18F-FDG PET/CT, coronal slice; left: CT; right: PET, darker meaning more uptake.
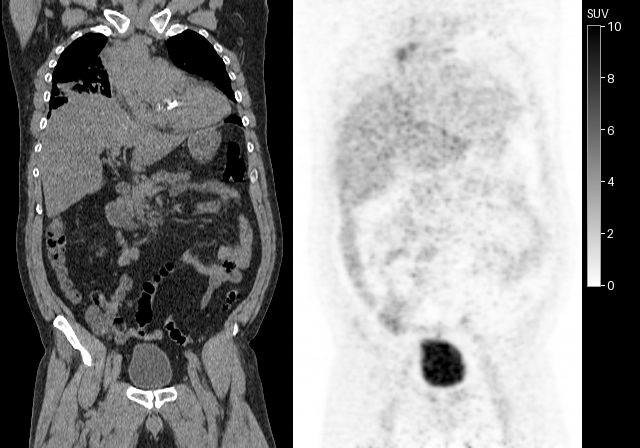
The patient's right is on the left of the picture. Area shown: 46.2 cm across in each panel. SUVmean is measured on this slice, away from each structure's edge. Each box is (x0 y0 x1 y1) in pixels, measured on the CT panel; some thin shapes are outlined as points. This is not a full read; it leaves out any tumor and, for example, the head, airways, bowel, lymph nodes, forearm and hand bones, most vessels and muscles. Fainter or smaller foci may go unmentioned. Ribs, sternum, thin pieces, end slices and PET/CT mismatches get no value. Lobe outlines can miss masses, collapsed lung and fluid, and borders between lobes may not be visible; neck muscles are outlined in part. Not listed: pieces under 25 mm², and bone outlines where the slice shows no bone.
The plane lies in the middle of the trunk.
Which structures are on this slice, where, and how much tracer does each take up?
Structures:
- Urinary bladder: (129 347 170 389); peak above SUV 10, the top of the scale
- Liver: (38 96 186 216); SUVmean 2.7
- Left lower lobe: (225 116 240 125)
- Right lower lobe: (49 99 62 108)
- Right middle lobe: (65 75 97 89) and outline 52,82 55,82 56,91 58,92 56,96 65,97 66,100 63,100 62,98 54,98 53,100 49,100 51,98 and (99 77 109 96)
- Left upper lobe: (166 30 234 100); SUVmean 0.6, well below the liver
- Right upper lobe: (52 34 105 81) and (98 71 106 76); SUVmean 0.7, well below the liver
- Pancreas: outline 159,171 189,172 189,179 184,183 172,186 162,181 157,181 154,185 142,184 142,188 146,193 144,198 148,204 148,209 144,211 152,214 152,220 148,224 147,222 141,222 135,215 131,216 127,213 123,205 124,197 129,194 133,186 140,184; SUVmean 1.6, below the liver
- Stomach: (188 129 220 160); SUVmean 1.8, below the liver
- Myocardium: outline 188,84 206,84 215,88 226,97 229,103 227,115 214,125 193,128 192,130 177,130 165,125 162,114 170,114 177,120 187,124 201,124 202,122 214,120 223,111 223,101 210,91 198,91 184,100 177,100 176,92; SUVmean 1.9, below the liver
- Right atrium: (126 96 158 125); SUVmean 2.0, below the liver
- Left ventricle: (162 92 223 123); SUVmean 1.9, below the liver
- Aorta: (126 41 163 102); SUVmean 1.9, below the liver
- Left external iliac or femoral artery: (185 351 201 370)
- Left femoral artery: (202 377 211 396)
- Right external iliac artery: (112 354 121 363)
- Left external iliac or femoral vein: (188 362 206 398); SUVmean 1.3, below the liver
- Right external iliac or femoral vein: (110 362 120 381); SUVmean 1.3, below the liver
- Portal and splenic vein: (143 184 164 194) and (110 146 119 158); SUVmean 1.9, below the liver
- Pulmonary artery: (148 60 190 89); SUVmean 1.9, below the liver
- Right gluteus minimus: (59 336 67 351)
- Left iliopsoas: (202 321 239 396); SUVmean 0.7
- Right iliopsoas: (72 324 111 408); SUVmean 0.8
- Left pubic bone: (154 388 175 408); SUVmean 2.1
- Left ilium: (234 324 236 335)
- Right ilium: outline 58,315 64,317 81,348 87,352 90,358 89,365 84,363 82,352 78,348 74,348 68,337 53,325 53,321; SUVmean 1.5
- Right pubic bone: (127 386 152 408); SUVmean 1.7
- Left clavicle: (151 9 169 33); SUVmean 1.6
- Right clavicle: (104 9 128 33); SUVmean 1.6
- Right ribs: (91 24 111 35) and (71 32 81 38) and (55 47 62 53) and (49 60 55 66) and (45 73 50 81) and (44 92 48 100) and (40 118 45 128) and (35 142 40 151) and (34 167 37 175) and (37 204 40 213)
- Left ribs: (166 24 186 35) and (199 30 206 36) and (214 43 222 51) and (223 56 229 65) and (229 73 234 80) and (235 92 240 102) and (242 116 248 126) and (248 142 252 151) and (251 171 256 181)
On PET there is increased uptake at (127 339 171 387), in or next to the urinary bladder (peak above SUV 10, the top of the scale).
A focus of increased uptake lies in the chest, right of the midline, at (103 49 113 61); peak SUV 5.5 in this picture. Focal uptake in the chest, right of the midline, at (115 43 122 50): peak SUV 4.9 in this picture.
There is also increased uptake at (100 326 103 329) (peak SUV 4.8 in this picture), outside the named organs.